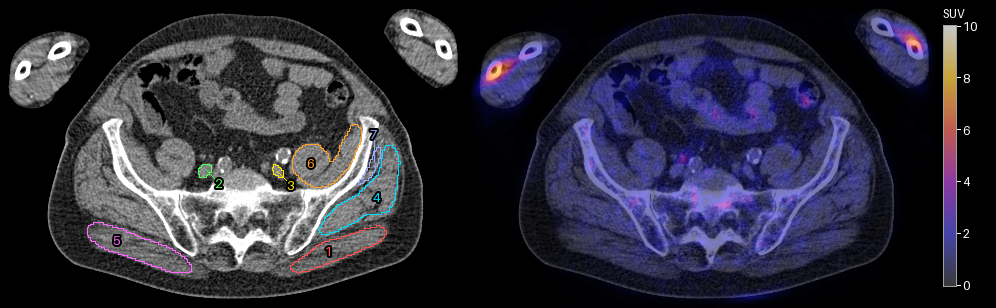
PET/CT with FDG, axial view; CT on the left, PET fused with CT on the right.
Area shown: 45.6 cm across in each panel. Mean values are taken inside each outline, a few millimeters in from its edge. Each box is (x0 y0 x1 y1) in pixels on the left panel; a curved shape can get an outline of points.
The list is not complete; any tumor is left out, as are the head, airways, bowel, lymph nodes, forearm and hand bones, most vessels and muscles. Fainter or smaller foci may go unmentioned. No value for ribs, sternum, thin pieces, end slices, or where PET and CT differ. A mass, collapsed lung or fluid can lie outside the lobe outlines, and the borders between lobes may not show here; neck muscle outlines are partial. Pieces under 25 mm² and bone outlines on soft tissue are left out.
Pelvis.
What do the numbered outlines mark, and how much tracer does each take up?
1: left gluteus maximus, SUVmean 0.8
2: right iliac vein
3: left iliac vein
4: left gluteus medius, SUVmean 1.1
5: right gluteus maximus, SUVmean 0.8
6: left iliopsoas, SUVmean 1.1
7: left gluteus minimus
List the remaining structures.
Left iliac artery: (276 148 289 163)
Right iliac artery: (218 158 229 167)
Left deep back muscles: (247 248 274 271); SUVmean 1.0
Right deep back muscles: (204 248 231 271); SUVmean 0.8
Right gluteus medius: (75 162 160 232); SUVmean 1.0
Right gluteus minimus: outline 99,138 106,144 115,174 138,198 119,194 105,180 96,157; SUVmean 0.7
Right iliopsoas: (124 138 194 187); SUVmean 1.2
Left ilium: outline 361,116 369,116 378,124 363,174 326,208 311,240 300,251 287,254 285,242 304,211 305,190 329,187 352,164 362,141; SUVmean 1.7
Right ilium: outline 116,118 121,121 118,127 121,144 135,172 159,190 178,191 178,209 191,230 194,255 187,254 173,243 155,208 116,174 110,142 102,127 105,122; SUVmean 1.8
Sacrum: (179 182 304 261); SUVmean 1.7
Focal uptake in or next to an elbow, forearm or hand, at (13 60 43 83): peak SUV 7.9 in this picture. Focal uptake in or next to an elbow, forearm or hand, at (431 32 451 50): peak SUV 7.0 in this picture.